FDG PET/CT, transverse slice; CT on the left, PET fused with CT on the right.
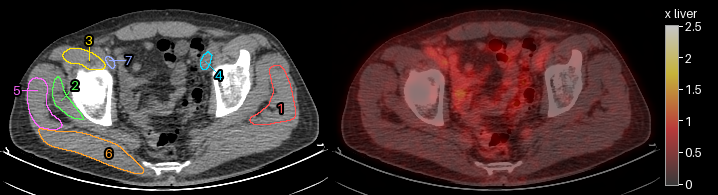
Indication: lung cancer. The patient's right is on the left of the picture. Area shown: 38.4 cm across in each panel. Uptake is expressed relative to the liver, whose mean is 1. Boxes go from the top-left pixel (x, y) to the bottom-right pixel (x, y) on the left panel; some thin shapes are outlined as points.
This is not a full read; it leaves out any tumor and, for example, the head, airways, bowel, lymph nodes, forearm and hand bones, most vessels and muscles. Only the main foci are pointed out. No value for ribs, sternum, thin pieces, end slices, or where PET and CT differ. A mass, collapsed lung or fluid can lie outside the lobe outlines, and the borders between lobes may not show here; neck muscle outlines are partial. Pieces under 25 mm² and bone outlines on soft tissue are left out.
The slice passes through the pelvis.
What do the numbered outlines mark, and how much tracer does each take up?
1: left gluteus medius, mean uptake 0.3 times the liver's
2: right gluteus minimus, mean uptake 0.3 times the liver's
3: right iliopsoas, mean uptake 0.4 times the liver's
4: left external iliac or femoral vein
5: right gluteus medius, mean uptake 0.3 times the liver's
6: right gluteus maximus, mean uptake 0.3 times the liver's
7: right external iliac or femoral vein
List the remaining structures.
Left external iliac or femoral artery: (208, 44) to (219, 54)
Right external iliac or femoral artery: (93, 48) to (104, 56)
Left gluteus maximus: (197, 119) to (294, 169); mean uptake 0.2 times the liver's
Left gluteus minimus: (240, 58) to (267, 113); mean uptake 0.2 times the liver's
Left iliopsoas: (214, 36) to (257, 64); mean uptake 0.3 times the liver's
Left ilium and acetabulum: (213, 50) to (249, 116); mean uptake 0.2 times the liver's
Right ilium and acetabulum: (73, 70) to (111, 125); mean uptake 0.3 times the liver's
Sacrum: (143, 161) to (189, 173)